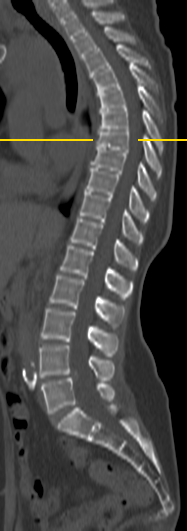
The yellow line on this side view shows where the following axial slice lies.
Level: T8.
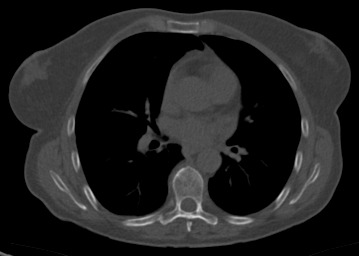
Transverse CT slice, bone window.
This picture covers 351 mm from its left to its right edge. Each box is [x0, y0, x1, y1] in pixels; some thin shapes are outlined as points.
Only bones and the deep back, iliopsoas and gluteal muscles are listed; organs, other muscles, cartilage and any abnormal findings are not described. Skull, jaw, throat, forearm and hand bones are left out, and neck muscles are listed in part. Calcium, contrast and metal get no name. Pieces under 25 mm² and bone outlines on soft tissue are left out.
Part of T7 at [187, 221, 191, 230]. T8: [161, 166, 217, 224]. The left rib 4 is at [280, 66, 296, 90]. The left rib 5 is at [301, 118, 308, 136]. Left rib 6 at [295, 152, 302, 173]. The left rib 7 is at [273, 188, 288, 210]. Left rib 8: [226, 215, 251, 224]. The right rib 4 is at [83, 54, 105, 85]. Right rib 5 at [67, 117, 74, 136]. Right rib 6: [72, 152, 78, 171]. Right rib 7 at [84, 186, 97, 210]. The right rib 8 is at [124, 212, 163, 225]. Sternum at [167, 20, 199, 32]. The left scapula is at [290, 164, 319, 203]. Right scapula: [51, 172, 85, 209]. Left paraspinal muscles: [193, 221, 228, 236]. Right paraspinal muscles at [152, 220, 185, 236].